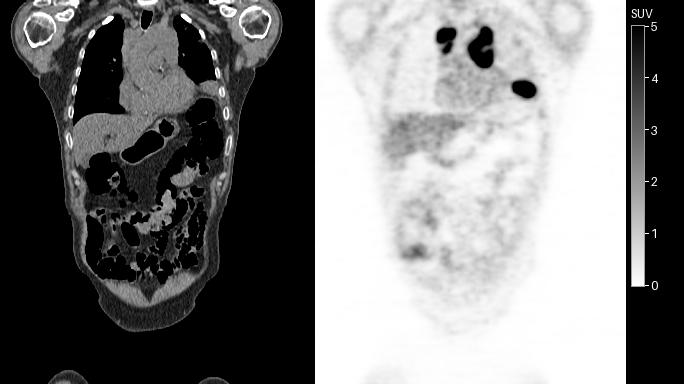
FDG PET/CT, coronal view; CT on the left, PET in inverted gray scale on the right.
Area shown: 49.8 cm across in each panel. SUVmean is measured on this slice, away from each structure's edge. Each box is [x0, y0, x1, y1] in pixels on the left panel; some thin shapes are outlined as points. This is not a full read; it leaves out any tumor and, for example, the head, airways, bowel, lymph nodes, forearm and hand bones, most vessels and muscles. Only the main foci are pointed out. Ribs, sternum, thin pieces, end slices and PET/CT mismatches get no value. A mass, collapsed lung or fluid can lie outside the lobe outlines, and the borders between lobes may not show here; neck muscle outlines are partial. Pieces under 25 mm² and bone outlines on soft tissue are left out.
The plane lies in the front part of the trunk.
[{"structure": "gallbladder", "location": "[81, 155, 87, 166]"}, {"structure": "liver", "location": "[72, 114, 154, 164]", "uptake": "SUVmean 1.9"}, {"structure": "right middle lobe", "location": "[73, 75, 122, 123]", "uptake": "SUVmean 0.4, well below the liver"}, {"structure": "left upper lobe", "location": "[174, 17, 214, 81]", "uptake": "SUVmean 0.8, below the liver"}, {"structure": "right upper lobe", "location": "[78, 17, 123, 83]", "uptake": "SUVmean 0.3, well below the liver"}, {"structure": "stomach", "location": "[119, 118, 179, 164]", "uptake": "SUVmean 0.6, well below the liver"}, {"structure": "myocardium", "location": "outline 170,69 181,71 193,84 193,96 186,110 161,110 150,96 158,97 169,107 176,107 183,102 187,95 186,82 179,76 170,76 165,80 161,78 161,75", "uptake": "SUVmean 1.1, below the liver"}, {"structure": "right atrium", "location": "[117, 75, 144, 113]", "uptake": "SUVmean 1.2, below the liver"}, {"structure": "left ventricle", "location": "[152, 77, 186, 106]", "uptake": "SUVmean 1.4, below the liver"}, {"structure": "right ventricle", "location": "[138, 96, 163, 113]", "uptake": "SUVmean 1.0, below the liver"}, {"structure": "aorta", "location": "[129, 24, 174, 87]", "uptake": "SUVmean 1.4, below the liver"}, {"structure": "pulmonary artery", "location": "[147, 51, 163, 66]"}, {"structure": "left clavicle", "location": "[210, 0, 240, 5]"}, {"structure": "right clavicle", "location": "[53, 0, 77, 5]"}, {"structure": "left humerus", "location": "[239, 4, 270, 38]", "uptake": "SUVmean 0.5"}, {"structure": "right humerus", "location": "[24, 11, 55, 48]", "uptake": "SUVmean 0.4"}, {"structure": "left scapula", "location": "[219, 4, 235, 18] and [244, 0, 257, 5]", "uptake": "SUVmean 0.8"}, {"structure": "right scapula", "location": "[54, 6, 72, 21] and [34, 0, 50, 8]", "uptake": "SUVmean 1.0"}, {"structure": "vertebra", "location": "[137, 0, 156, 3]"}, {"structure": "right ribs", "location": "[102, 17, 111, 23] and [88, 30, 94, 38] and [80, 49, 83, 57] and [76, 67, 80, 76] and [71, 84, 76, 95] and [68, 107, 72, 117] and [67, 133, 71, 147]"}, {"structure": "left ribs", "location": "[180, 15, 190, 21] and [199, 30, 204, 38] and [211, 51, 215, 59] and [214, 67, 219, 78] and [219, 88, 224, 96] and [224, 107, 228, 119] and [225, 137, 230, 153]"}]
Focal uptake in the chest, left of the midline, next to the left upper lobe, at [196, 79, 220, 98]: peak above SUV 5, the top of the scale. Increased uptake in the chest, left of the midline, next to the left upper lobe and the aorta covers [153, 26, 178, 68] (peak above SUV 5, the top of the scale). A focus of increased uptake lies in the chest, right of the midline, next to the aorta and the right upper lobe, at [120, 26, 141, 53]; peak above SUV 5, the top of the scale.